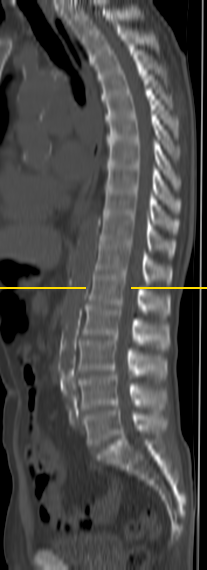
Sagittal CT along the spine; the yellow line, broken over the vertebra, marks the level of the next picture.
The line crosses the L1 vertebral body.
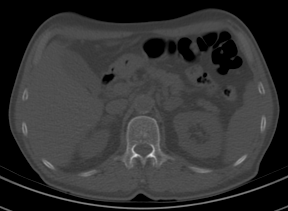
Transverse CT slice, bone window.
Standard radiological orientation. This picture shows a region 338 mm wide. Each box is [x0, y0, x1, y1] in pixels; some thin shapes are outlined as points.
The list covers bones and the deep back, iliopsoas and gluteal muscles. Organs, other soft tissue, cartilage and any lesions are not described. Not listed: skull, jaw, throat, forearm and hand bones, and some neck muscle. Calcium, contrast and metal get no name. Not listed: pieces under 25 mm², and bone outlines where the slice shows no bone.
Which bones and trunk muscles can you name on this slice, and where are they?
Structures:
- L1: [120, 116, 172, 168]
- Left rib 9: [258, 83, 264, 94]
- Left rib 10: [261, 117, 265, 131]
- Left rib 11: [234, 155, 246, 165]
- Left rib 12: [189, 167, 210, 172]
- Right rib 9: [23, 89, 27, 100]
- Right rib 10: [22, 123, 26, 135]
- Right rib 11: [42, 159, 53, 169]
- Right rib 12: [80, 170, 96, 176]
- Left paraspinal muscles: [148, 163, 211, 190]
- Right paraspinal muscles: [84, 165, 138, 189]